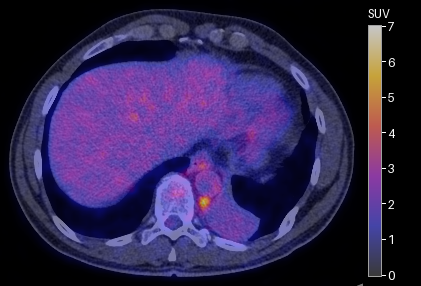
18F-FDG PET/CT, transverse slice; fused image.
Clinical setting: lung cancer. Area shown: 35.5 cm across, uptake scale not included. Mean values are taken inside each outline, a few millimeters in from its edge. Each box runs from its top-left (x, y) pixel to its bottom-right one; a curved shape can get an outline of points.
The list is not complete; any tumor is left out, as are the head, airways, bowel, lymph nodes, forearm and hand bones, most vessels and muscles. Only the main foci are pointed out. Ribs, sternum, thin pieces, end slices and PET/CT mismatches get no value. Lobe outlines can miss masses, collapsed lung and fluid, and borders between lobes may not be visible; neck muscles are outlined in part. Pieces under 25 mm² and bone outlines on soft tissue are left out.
Lower chest and upper abdomen.
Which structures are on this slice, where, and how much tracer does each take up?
| Structure | Location | Uptake |
|---|---|---|
| liver | (48, 53) to (227, 204) | SUVmean 2.3 |
| left lower lobe | outline (302, 137) (315, 142) (306, 187) (276, 229) (250, 239) (259, 230) (262, 218) (234, 202) (230, 196) (233, 190) (231, 179) (239, 177) (246, 183) (267, 185) (287, 167) and (303, 103) to (307, 116) | SUVmean 0.5 |
| right lower lobe | outline (51, 106) (45, 133) (48, 173) (56, 189) (83, 210) (115, 208) (163, 163) (179, 157) (185, 157) (189, 162) (176, 170) (168, 170) (156, 180) (149, 207) (129, 232) (112, 238) (83, 235) (71, 229) (57, 215) (43, 181) (43, 133) and (74, 68) to (82, 75) | SUVmean 0.6 |
| right middle lobe | (80, 40) to (173, 70) | SUVmean 0.3 |
| stomach | (245, 142) to (267, 169) | - |
| myocardium | (260, 113) to (276, 130) | - |
| right ventricle | (237, 77) to (276, 104) | - |
| aorta | (196, 170) to (221, 196) | SUVmean 2.2 |
| inferior vena cava | (165, 140) to (190, 158) | SUVmean 1.7 |
| left deep back muscles | (177, 239) to (225, 264) | SUVmean 0.7 |
| right deep back muscles | (117, 237) to (169, 261) | SUVmean 0.7 |
| vertebrae (parts of two levels) | (141, 176) to (206, 246) and (169, 248) to (174, 260) | SUVmean 1.7 |
| right ribs | (85, 39) to (109, 58) and (43, 86) to (58, 112) and (34, 148) to (41, 176) and (53, 216) to (76, 239) and (149, 217) to (154, 223) and (105, 234) to (133, 246) | - |
| left ribs | (291, 66) to (307, 87) and (316, 108) to (324, 132) and (311, 157) to (319, 182) and (276, 206) to (298, 238) and outline (202, 228) (219, 239) (241, 243) (247, 247) (244, 250) (234, 250) (219, 246) (209, 239) (208, 234) | - |
Focal uptake in the lower chest or upper abdomen, left of the midline, next to the aorta, at (199, 197) to (208, 207): peak SUV 6.4 in this picture.